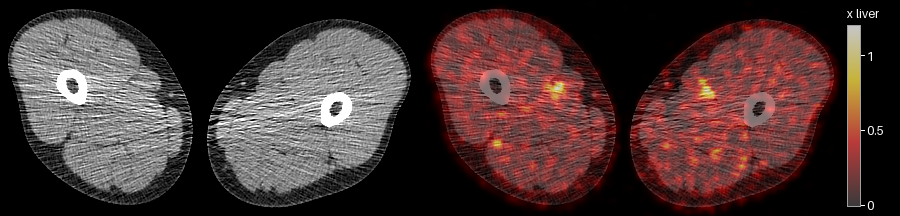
[18F]FDG PET/CT, axial view; CT on the left, PET fused with CT on the right.
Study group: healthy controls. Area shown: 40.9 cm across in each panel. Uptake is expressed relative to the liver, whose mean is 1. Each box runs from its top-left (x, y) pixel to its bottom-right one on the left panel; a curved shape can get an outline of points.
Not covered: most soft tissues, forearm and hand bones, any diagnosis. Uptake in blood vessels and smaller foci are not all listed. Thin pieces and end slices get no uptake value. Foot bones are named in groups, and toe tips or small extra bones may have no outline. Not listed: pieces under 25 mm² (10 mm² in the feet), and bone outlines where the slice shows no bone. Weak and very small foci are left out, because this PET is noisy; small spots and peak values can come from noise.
Thighs.
Left femur (320, 92) to (352, 127): about 0.1 x liver. Right femur, (56, 69) to (87, 104), about 0.1 x liver.